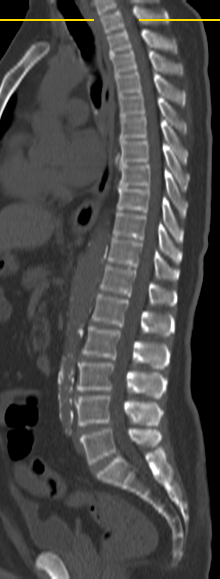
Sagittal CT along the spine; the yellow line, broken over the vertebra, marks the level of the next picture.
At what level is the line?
Level: T1.
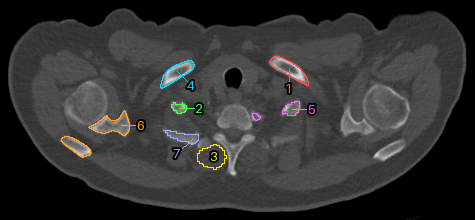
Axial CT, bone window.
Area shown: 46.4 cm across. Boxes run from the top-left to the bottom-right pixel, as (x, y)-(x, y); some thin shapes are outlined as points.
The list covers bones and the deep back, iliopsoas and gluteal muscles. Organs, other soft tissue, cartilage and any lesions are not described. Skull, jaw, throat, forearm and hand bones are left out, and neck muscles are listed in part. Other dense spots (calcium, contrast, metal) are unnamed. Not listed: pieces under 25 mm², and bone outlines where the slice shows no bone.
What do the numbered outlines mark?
1: left clavicle
2: right 1st rib
3: right deep back muscles
4: right clavicle
5: left 1st rib
6: right scapula
7: right 2nd rib
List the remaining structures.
T1 vertebra: (217, 105)-(252, 129) and outline (214, 134) (224, 136) (231, 144) (239, 142) (245, 134) (255, 136) (236, 155) (233, 164) (235, 175) (227, 172) (227, 150) (219, 141) (214, 140)
Part of T2: (197, 138)-(209, 147)
Left 2nd rib: (272, 137)-(293, 144)
Left humerus: (362, 84)-(409, 129)
Right humerus: (63, 81)-(107, 126)
Left scapula: (340, 105)-(377, 135) and (374, 139)-(405, 160)
Left deep back muscles: (239, 144)-(269, 172)